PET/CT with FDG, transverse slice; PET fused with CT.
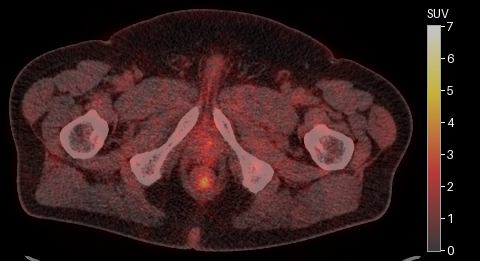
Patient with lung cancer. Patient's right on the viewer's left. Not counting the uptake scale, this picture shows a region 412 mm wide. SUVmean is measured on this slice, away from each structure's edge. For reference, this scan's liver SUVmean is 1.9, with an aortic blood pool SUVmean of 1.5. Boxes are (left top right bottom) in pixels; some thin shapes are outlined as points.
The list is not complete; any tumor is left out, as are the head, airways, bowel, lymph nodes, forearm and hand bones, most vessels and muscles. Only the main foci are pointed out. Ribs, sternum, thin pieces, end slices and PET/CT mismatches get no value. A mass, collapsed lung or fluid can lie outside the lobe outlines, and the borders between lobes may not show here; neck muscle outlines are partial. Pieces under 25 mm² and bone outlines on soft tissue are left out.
The slice passes through the pelvis.
Left gluteus maximus, (238 177 358 229), SUVmean 0.7. Right gluteus maximus, (44 163 160 223), SUVmean 0.6. Left iliopsoas, (307 108 326 126), SUVmean 1.3. The right iliopsoas is at (91 96 110 113), SUVmean 1.2. Left inferior pubic (ischiopubic) ramus and ischium outline 215,108 226,117 238,146 272,168 269,181 257,192 251,192 242,183 241,165 213,118: SUVmean 1.1. Right inferior pubic (ischiopubic) ramus and ischium, outline 195,107 198,113 194,126 166,154 160,176 150,184 141,183 131,169 131,157 164,145 182,117, SUVmean 1.0. Left femur, (304 124 353 169), SUVmean 0.9. The right femur is at (60 110 108 158), SUVmean 0.9.